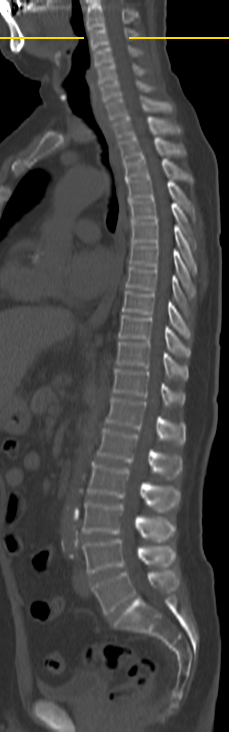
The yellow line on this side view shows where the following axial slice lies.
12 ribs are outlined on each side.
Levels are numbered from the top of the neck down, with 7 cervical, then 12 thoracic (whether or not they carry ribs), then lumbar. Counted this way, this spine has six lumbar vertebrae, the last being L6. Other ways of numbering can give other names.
The slice is at C3.
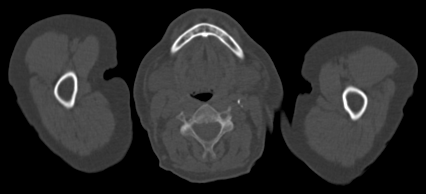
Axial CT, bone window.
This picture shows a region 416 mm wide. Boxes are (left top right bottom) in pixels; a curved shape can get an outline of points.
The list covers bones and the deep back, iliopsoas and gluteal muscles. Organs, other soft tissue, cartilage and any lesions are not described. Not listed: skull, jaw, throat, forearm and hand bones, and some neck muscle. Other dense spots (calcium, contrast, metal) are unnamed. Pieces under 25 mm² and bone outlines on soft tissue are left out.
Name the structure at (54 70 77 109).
Right humerus.
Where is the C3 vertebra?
Outline 203,104 217,112 230,107 228,112 233,124 233,128 211,147 214,154 208,151 204,157 202,144 193,135 180,132 183,121 177,117 182,112 188,121.
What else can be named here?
Left humerus: (342 85 367 120)